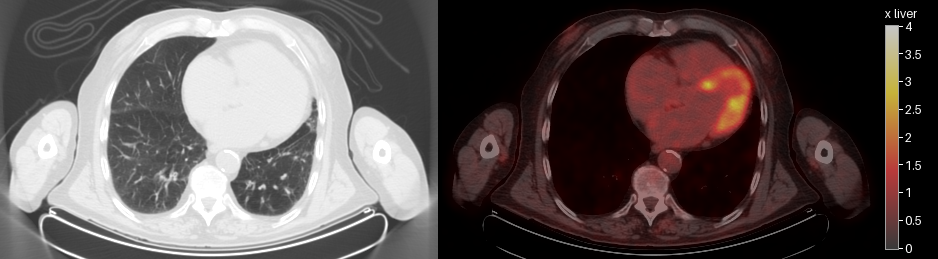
FDG PET/CT, transverse slice (lung window); left: CT; right: fused PET/CT.
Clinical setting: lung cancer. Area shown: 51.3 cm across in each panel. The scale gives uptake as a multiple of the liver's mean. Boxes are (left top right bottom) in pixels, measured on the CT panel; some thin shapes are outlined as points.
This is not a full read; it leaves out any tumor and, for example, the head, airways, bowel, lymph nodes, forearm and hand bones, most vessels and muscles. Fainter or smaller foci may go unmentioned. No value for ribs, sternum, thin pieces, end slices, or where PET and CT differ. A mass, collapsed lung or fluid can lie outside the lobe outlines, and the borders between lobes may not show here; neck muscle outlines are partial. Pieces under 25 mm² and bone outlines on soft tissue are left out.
The slice passes through the chest.
| Structure | Location | Uptake |
|---|---|---|
| lower lobe of the left lung | (231 131 316 216) | about 0.2 x liver |
| lower lobe of the right lung | (107 108 206 213) | about 0.2 x liver |
| middle lobe of the right lung | (111 36 215 112) | about 0.1 x liver |
| upper lobe of the left lung | outline 313,99 316,100 317,109 316,130 309,131 298,138 291,138 290,136 310,115 | - |
| heart muscle | outline 290,68 299,73 305,82 305,107 298,123 291,130 278,137 270,137 267,131 282,125 293,114 298,101 298,86 292,78 285,78 269,89 251,84 277,70 | about 1.9 x liver |
| left atrium | (206 106 265 145) | about 0.8 x liver |
| right atrium | (184 55 232 119) | about 0.8 x liver |
| left ventricle | (241 79 298 130) | about 1.1 x liver |
| right ventricle | (230 43 291 82) | about 0.8 x liver |
| aorta | (216 150 239 172) | about 0.7 x liver |
| left paraspinal muscles | (213 217 252 234) | about 0.4 x liver |
| right paraspinal muscles | (162 215 202 234) | about 0.3 x liver |
| left humerus | (373 140 390 163) | about 0.2 x liver |
| right humerus | (38 135 56 158) | about 0.2 x liver |
| sternum | (207 24 227 36) | - |
| vertebrae (parts of two levels) | (192 167 225 209) and (196 208 223 224) | - |
| right ribs | (106 82 115 105) and (100 120 107 141) and (101 158 108 179) and (170 194 193 217) and (113 199 139 222) | - |
| left ribs | (301 58 308 69) and (319 102 324 123) and (316 140 322 159) and (309 173 317 193) and outline 225,195 236,207 251,219 238,217 224,202 and (273 209 299 227) | - |